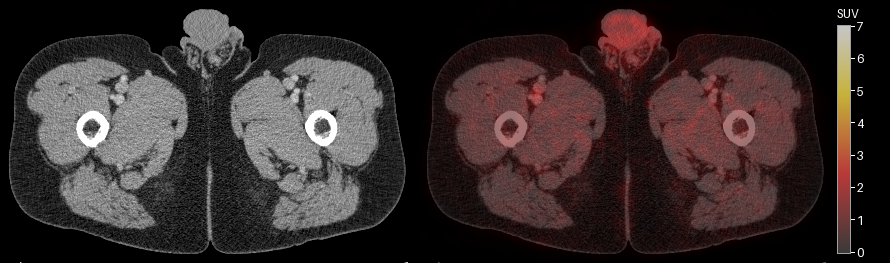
FDG PET/CT, axial view; CT on the left, PET fused with CT on the right.
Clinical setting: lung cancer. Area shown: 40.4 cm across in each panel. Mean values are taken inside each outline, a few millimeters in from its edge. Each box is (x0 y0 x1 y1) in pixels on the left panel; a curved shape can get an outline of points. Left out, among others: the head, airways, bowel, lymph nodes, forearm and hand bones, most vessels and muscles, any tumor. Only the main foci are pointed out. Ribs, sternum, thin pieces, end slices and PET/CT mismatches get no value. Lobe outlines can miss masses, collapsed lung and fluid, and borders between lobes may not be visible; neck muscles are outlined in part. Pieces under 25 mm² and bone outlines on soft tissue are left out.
Upper thighs.
| Structure | Location | Uptake |
|---|---|---|
| left gluteus maximus | (279 172 354 227) | mean SUV 0.6 |
| right gluteus maximus | (65 171 148 225) | mean SUV 0.5 |
| left femur | (305 109 336 145) | mean SUV 1.0 |
| right femur | (76 110 108 146) | mean SUV 0.9 |